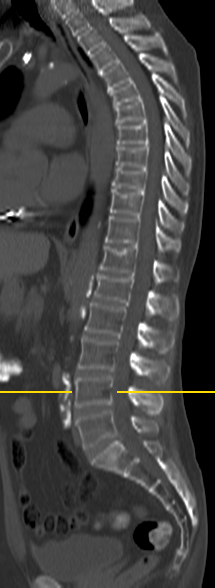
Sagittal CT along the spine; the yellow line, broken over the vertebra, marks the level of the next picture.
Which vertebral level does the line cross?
Level: L4.
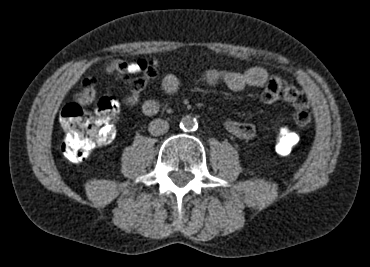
CT, axial slice, soft-tissue window.
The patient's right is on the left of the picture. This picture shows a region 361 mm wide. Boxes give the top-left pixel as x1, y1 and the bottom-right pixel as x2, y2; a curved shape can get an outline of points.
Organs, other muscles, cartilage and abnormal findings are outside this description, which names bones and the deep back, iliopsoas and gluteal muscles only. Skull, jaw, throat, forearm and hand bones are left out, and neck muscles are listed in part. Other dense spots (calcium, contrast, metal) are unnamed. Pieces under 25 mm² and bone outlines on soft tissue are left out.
The L4 vertebra is at outline 180,134 195,137 203,145 207,171 226,181 227,185 207,185 200,187 198,193 191,188 181,197 179,210 172,190 160,191 158,182 147,185 143,180 136,180 156,168 164,141. Left deep back muscles at x1=187 y1=191 x2=244 y2=237. Right deep back muscles: x1=114 y1=189 x2=175 y2=236. Left psoas: x1=210 y1=140 x2=239 y2=177. The right psoas is at x1=122 y1=137 x2=153 y2=176.